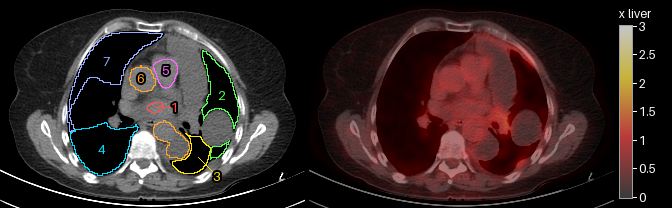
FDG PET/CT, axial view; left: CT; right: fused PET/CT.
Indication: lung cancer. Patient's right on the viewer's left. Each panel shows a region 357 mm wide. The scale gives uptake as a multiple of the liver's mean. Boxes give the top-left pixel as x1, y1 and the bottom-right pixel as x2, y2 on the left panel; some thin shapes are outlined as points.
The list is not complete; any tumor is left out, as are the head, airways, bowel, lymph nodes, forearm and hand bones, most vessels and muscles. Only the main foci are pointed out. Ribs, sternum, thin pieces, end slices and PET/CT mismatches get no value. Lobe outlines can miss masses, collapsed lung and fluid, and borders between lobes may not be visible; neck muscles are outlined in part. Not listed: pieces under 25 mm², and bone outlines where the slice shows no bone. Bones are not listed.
Chest.
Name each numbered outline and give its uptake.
1: left atrium
2: left upper lobe, mean uptake 0.3 times the liver's
3: left lower lobe, mean uptake 0.4 times the liver's
4: right lower lobe, mean uptake 0.3 times the liver's
5: pulmonary artery, mean uptake 0.8 times the liver's
6: aorta, mean uptake 0.7 times the liver's
7: right upper lobe, mean uptake 0.2 times the liver's
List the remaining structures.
Right middle lobe: x1=70 y1=78 x2=120 y2=128; mean uptake 0.3 times the liver's
Right ventricular outflow tract at its junction with the pulmonary artery: x1=153 y1=56 x2=162 y2=62
Left deep back muscles: x1=146 y1=174 x2=174 y2=188; mean uptake 0.5 times the liver's
Right deep back muscles: x1=116 y1=173 x2=137 y2=186; mean uptake 0.4 times the liver's